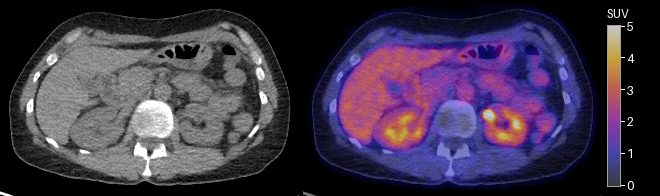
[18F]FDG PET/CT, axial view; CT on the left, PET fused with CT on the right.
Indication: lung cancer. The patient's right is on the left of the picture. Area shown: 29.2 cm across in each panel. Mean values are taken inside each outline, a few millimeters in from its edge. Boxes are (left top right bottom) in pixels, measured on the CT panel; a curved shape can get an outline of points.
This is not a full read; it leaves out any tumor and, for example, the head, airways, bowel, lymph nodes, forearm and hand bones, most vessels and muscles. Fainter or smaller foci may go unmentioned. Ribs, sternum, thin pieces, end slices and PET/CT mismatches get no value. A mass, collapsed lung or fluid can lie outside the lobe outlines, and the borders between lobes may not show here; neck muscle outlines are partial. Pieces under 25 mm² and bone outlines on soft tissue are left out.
Abdomen.
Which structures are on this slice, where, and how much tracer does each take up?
Anatomy and uptake:
Gallbladder: (79 79 97 93)
Left kidney: (182 103 223 144); SUVmean 3.4
Right kidney: (72 108 121 147); SUVmean 3.2
Liver: (36 42 149 143); SUVmean 2.6
Pancreas: (118 67 152 92); SUVmean 1.8
Stomach: (162 42 211 69); SUVmean 1.5
Aorta: (153 82 171 99); SUVmean 2.1
Inferior vena cava: (126 87 145 104)
Left deep back muscles: (155 152 217 177); SUVmean 0.8
Right deep back muscles: (85 151 142 176); SUVmean 0.8
Left psoas: (173 129 177 140)
Right psoas: (126 131 130 139)
Vertebrae (parts of two levels): (142 101 171 123) and (137 148 146 158) and (152 150 162 157) and (144 168 150 175)
Right ribs: (47 56 53 64) and (33 73 38 81) and (27 100 32 112) and (46 139 56 146)
Left ribs: (257 69 264 79) and (260 93 266 103) and (250 126 258 136)
On PET there is increased uptake at (180 110 191 120), (195 133 204 138) and (210 119 216 128), in or next to the left kidney (highest among them: peak above SUV 5, the top of the scale). Increased uptake in or close to the right kidney lies at (84 130 91 136) and (98 130 102 137); highest among them: peak SUV 4.4 in this picture.